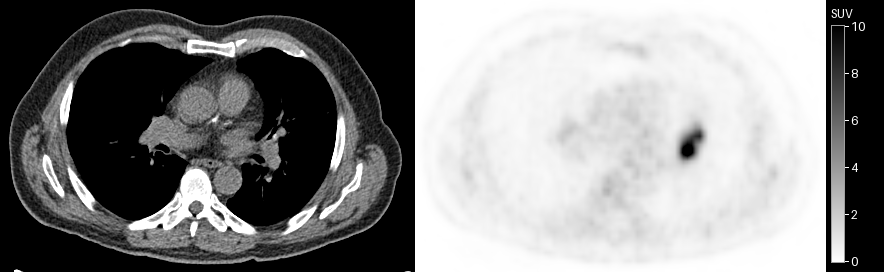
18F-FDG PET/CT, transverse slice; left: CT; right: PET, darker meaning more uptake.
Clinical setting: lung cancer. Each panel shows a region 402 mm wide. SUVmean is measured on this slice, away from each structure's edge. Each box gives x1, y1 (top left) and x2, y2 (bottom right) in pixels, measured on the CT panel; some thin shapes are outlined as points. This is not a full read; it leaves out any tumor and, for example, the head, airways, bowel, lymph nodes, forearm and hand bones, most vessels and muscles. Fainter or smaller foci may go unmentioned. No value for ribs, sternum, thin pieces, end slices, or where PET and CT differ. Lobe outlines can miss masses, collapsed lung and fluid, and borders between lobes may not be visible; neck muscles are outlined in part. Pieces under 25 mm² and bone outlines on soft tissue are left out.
The slice passes through the chest.
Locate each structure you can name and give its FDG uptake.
Anatomy and uptake:
- Lower lobe of the left lung: x1=227 y1=120 x2=335 y2=224; mean SUV 0.5
- Lower lobe of the right lung: x1=69 y1=90 x2=186 y2=220; mean SUV 0.5
- Middle lobe of the right lung: x1=76 y1=51 x2=166 y2=135; mean SUV 0.4
- Upper lobe of the left lung: x1=238 y1=48 x2=335 y2=149; mean SUV 0.5
- Upper lobe of the right lung: x1=115 y1=44 x2=209 y2=101; mean SUV 0.4
- Aorta: x1=179 y1=87 x2=215 y2=119 and x1=213 y1=167 x2=241 y2=195; mean SUV 1.4
- Pulmonary trunk: x1=219 y1=77 x2=248 y2=115; mean SUV 1.2
- Pulmonary artery: x1=153 y1=130 x2=201 y2=147 and x1=270 y1=153 x2=278 y2=166; mean SUV 1.3
- Left paraspinal muscles: x1=198 y1=224 x2=237 y2=247; mean SUV 1.2
- Right paraspinal muscles: x1=150 y1=222 x2=188 y2=244; mean SUV 1.3
- Left scapula: outline 358,165 361,165 358,186 347,193 334,209 320,217 327,207 340,198 343,190 354,178
- Right scapula: outline 44,156 47,156 50,160 63,195 53,187 44,171
- Vertebrae (parts of two levels): outline 193,170 208,177 211,187 209,209 225,224 225,230 218,229 208,216 196,216 204,209 200,200 189,202 191,215 182,216 169,229 164,227 167,217 182,206 182,177 and x1=190 y1=222 x2=197 y2=235
- Right ribs: x1=61 y1=84 x2=71 y2=124 and outline 69,168 94,199 91,207 94,210 90,209 76,192 70,178 and outline 176,194 180,199 178,207 160,223 152,227 130,226 164,208
- Left ribs: x1=295 y1=51 x2=305 y2=56 and x1=330 y1=117 x2=343 y2=170 and outline 215,196 232,214 254,230 238,232 233,229 223,214 212,206 and x1=282 y1=207 x2=314 y2=233
A focus of increased uptake lies in the left lung field, in or next to the upper lobe of the left lung, at x1=262 y1=122 x2=290 y2=161; peak above the display maximum of SUV 10.